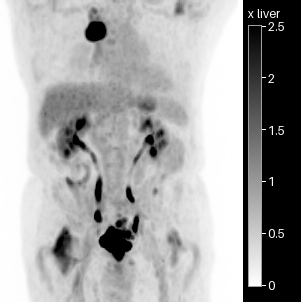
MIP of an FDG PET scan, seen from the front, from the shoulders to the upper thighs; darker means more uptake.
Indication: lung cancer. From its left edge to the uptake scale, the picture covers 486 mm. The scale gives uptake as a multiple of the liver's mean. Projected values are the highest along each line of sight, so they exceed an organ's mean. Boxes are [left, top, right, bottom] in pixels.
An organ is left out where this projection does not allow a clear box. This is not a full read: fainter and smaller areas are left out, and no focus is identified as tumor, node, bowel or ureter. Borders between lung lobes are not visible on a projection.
From top to bottom:
- Liver: [37, 81, 142, 140]; projected value about 1.1 x the liver's mean
- Spleen: [140, 94, 186, 127]; projected value about 0.8 x the liver's mean
- Right kidney: [52, 107, 94, 165]; peak above 2.5 times the liver's mean, the top of the scale
- Left kidney: [133, 111, 170, 167]; peak above 2.5 times the liver's mean, the top of the scale
- Urinary bladder: [97, 226, 133, 262]; peak above 2.5 times the liver's mean, the top of the scale
Increased uptake in the right lung field, in or next to the right upper lobe covers [84, 14, 107, 42] (peak above 2.5 times the liver's mean, the top of the scale). A focus of increased uptake lies at the level of the lower neck or upper chest, 12 cm left of the midline, at [175, 1, 182, 12]; peak uptake 1.7 times the liver's mean.
Further areas of uptake project over the abdomen or pelvis at [53, 231, 70, 257], [94, 176, 102, 202], [115, 227, 131, 240], [132, 214, 139, 232], [125, 186, 135, 202] and [93, 209, 101, 222]; brightest of these: peak above 2.5 times the liver's mean, the top of the scale.